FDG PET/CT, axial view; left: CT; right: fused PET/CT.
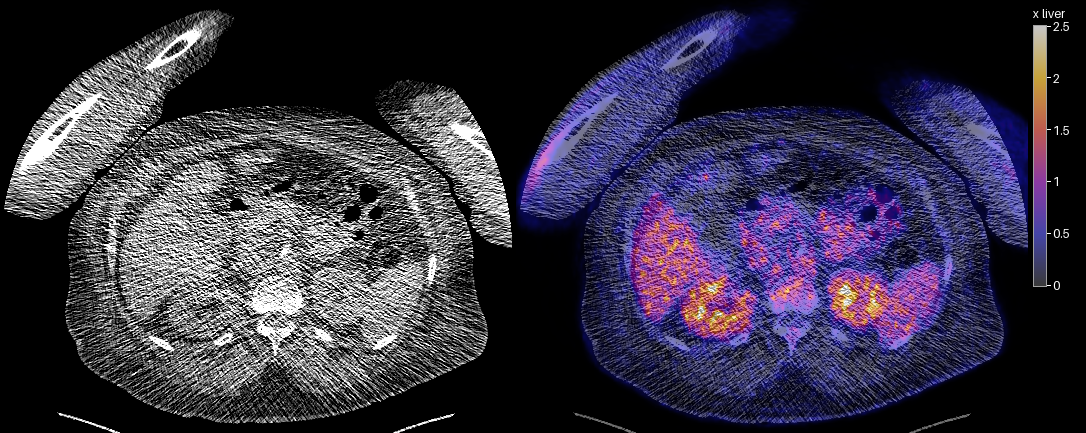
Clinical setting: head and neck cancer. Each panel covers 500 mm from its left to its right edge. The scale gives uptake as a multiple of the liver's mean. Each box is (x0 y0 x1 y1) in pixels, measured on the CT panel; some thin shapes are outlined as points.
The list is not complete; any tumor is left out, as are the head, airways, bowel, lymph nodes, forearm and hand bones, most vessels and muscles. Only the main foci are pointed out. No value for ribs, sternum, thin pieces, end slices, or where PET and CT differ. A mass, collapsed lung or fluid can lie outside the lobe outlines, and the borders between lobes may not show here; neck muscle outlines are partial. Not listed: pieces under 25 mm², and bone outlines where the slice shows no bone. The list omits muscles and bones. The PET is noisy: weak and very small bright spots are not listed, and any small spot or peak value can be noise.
Abdominal level.
| Structure | Location | Uptake |
|---|---|---|
| left adrenal gland | (304 253 317 258) | - |
| gallbladder | (186 204 221 242) | mean uptake 0.2 times the liver's |
| left kidney | (310 269 363 324) | mean uptake 1.5 times the liver's |
| right kidney | (169 281 238 338) | mean uptake 1.5 times the liver's |
| liver | (120 161 226 321) and (232 147 281 180) | mean uptake on this slice 0.9 times the whole liver's mean |
| pancreas | (250 200 301 220) | mean uptake 0.6 times the liver's |
| spleen | (359 259 421 341) | mean uptake 1.0 times the liver's |
| stomach | (253 170 303 205) | mean uptake 0.2 times the liver's |
| aorta | (272 250 297 274) | mean uptake 1.0 times the liver's |
| inferior vena cava | (232 244 257 269) | mean uptake 1.0 times the liver's |
| portal and splenic vein | (239 218 272 235) and (285 215 298 228) | - |
Increased uptake in or close to the left kidney lies at (323 284 339 309) and (352 298 363 311); highest among them: peak over 2.5 x liver, where the scale ends. Increased uptake in or close to the right kidney lies at (178 306 189 319), (191 284 204 293) and (194 311 206 323); highest among them: peak over 2.5 x liver, where the scale ends.